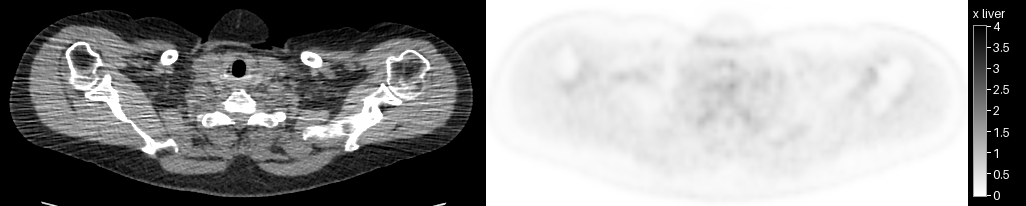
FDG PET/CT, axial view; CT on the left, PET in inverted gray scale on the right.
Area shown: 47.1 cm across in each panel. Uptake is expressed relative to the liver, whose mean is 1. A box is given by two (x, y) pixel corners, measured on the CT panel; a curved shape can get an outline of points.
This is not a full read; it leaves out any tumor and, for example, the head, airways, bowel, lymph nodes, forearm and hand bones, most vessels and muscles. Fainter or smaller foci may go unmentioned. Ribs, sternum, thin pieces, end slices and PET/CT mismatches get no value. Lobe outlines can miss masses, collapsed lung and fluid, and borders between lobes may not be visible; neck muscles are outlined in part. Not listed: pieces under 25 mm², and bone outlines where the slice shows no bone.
Level of the thoracic inlet.
[{"structure": "left lobe of the thyroid", "location": "(253, 74)-(261, 85)"}, {"structure": "right lobe of the thyroid", "location": "(212, 74)-(221, 83)"}, {"structure": "left paraspinal muscles", "location": "(245, 128)-(273, 156)", "uptake": "about 0.4 x liver"}, {"structure": "right paraspinal muscles", "location": "(206, 128)-(235, 155)", "uptake": "about 0.4 x liver"}, {"structure": "left clavicle", "location": "(301, 52)-(322, 67)"}, {"structure": "right clavicle", "location": "(161, 50)-(177, 65)"}, {"structure": "left humerus", "location": "(386, 50)-(428, 98)", "uptake": "about 0.2 x liver"}, {"structure": "right humerus", "location": "(66, 42)-(102, 90)", "uptake": "about 0.3 x liver"}, {"structure": "left scapula", "location": "outline (382, 83) (401, 102) (382, 103) (379, 106) (381, 119) (359, 135) (355, 148) (345, 149) (344, 134) (321, 138) (312, 135) (318, 126) (336, 124) (336, 121) (331, 121) (347, 120) (344, 117) (356, 114) (363, 106) (361, 96)", "uptake": "about 0.3 x liver"}, {"structure": "right scapula", "location": "outline (105, 75) (110, 77) (112, 86) (119, 92) (125, 115) (155, 141) (163, 143) (171, 139) (173, 144) (153, 152) (143, 150) (141, 138) (128, 123) (120, 121) (104, 101) (86, 96) (86, 91)", "uptake": "about 0.4 x liver"}, {"structure": "vertebrae (parts of two levels)", "location": "(225, 91)-(255, 110) and (203, 112)-(231, 127) and (248, 114)-(276, 127)", "uptake": "about 0.8 x liver"}, {"structure": "left rib", "location": "(274, 112)-(285, 120)"}]